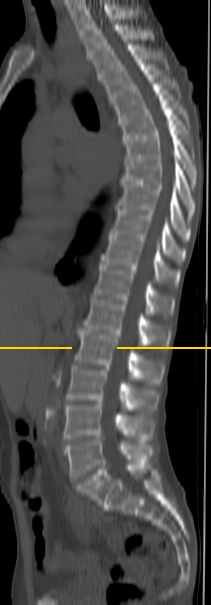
Sagittal CT along the spine; the yellow line, broken over the vertebra, marks the level of the next picture.
The line crosses the L2 vertebral body.
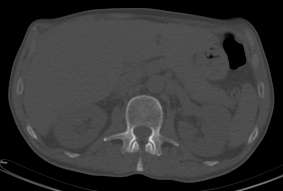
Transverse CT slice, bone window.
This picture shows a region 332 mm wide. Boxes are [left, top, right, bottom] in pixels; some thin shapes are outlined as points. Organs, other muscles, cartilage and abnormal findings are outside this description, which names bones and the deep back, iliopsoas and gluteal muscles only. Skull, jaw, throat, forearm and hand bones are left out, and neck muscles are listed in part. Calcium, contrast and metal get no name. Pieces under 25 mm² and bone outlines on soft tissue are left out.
| Structure | Location |
|---|---|
| part of L1 | [145, 143, 153, 153] and [130, 141, 138, 151] and [137, 161, 141, 170] |
| L2 vertebra | outline 140,95 157,100 162,113 158,133 177,143 175,145 163,141 159,155 154,152 154,146 148,140 152,130 146,125 137,125 132,129 135,139 127,151 122,152 123,141 120,138 104,140 127,130 127,104 |
| left 10th rib | [258, 86, 263, 96] |
| left 11th rib | [248, 127, 257, 142] |
| left 12th rib | [204, 162, 217, 165] |
| right 10th rib | [17, 82, 22, 93] |
| right 11th rib | [27, 125, 36, 138] |
| right 12th rib | [65, 152, 78, 157] |
| left deep back muscles | [147, 146, 198, 175] |
| right deep back muscles | [85, 144, 134, 171] |
| left psoas | [165, 112, 173, 134] |
| right psoas | [111, 108, 121, 131] |